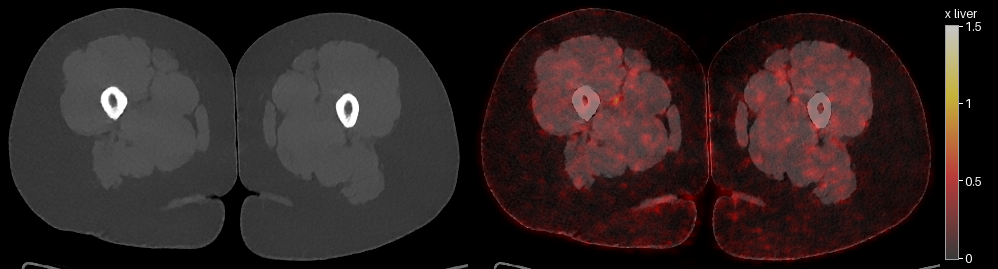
FDG PET/CT, transverse slice (bone window); CT on the left, PET fused with CT on the right.
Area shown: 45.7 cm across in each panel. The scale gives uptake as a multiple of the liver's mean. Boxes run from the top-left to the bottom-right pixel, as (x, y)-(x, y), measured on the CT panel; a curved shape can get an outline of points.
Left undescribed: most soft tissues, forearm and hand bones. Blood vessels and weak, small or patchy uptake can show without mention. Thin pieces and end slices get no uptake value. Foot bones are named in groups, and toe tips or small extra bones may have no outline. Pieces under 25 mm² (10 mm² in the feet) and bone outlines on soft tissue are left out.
Thighs.
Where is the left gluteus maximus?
At (362, 158)-(370, 176).
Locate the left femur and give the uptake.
At (336, 91)-(360, 127); about 0.2 x liver.
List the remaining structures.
Right femur: (100, 83)-(126, 119); about 0.2 x liver